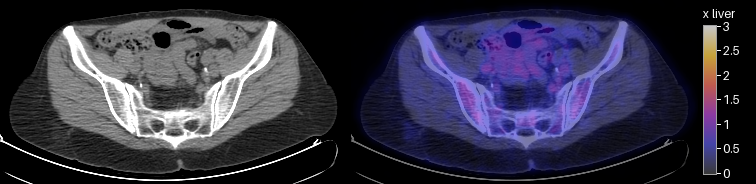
18F-FDG PET/CT, transverse slice; left: CT; right: fused PET/CT.
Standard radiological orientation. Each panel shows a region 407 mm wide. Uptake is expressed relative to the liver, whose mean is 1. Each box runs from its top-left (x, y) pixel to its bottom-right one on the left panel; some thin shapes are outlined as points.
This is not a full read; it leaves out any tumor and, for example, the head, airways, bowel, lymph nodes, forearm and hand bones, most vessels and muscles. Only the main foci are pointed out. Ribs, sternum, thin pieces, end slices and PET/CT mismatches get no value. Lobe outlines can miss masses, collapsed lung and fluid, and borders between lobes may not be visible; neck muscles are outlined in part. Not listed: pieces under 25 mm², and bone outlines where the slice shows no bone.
Pelvic level.
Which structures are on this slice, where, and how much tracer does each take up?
Right iliac artery: (136, 56) to (140, 60). The left iliac vein is at (208, 64) to (218, 76). Right iliac vein: (131, 64) to (139, 73). The left deep back muscles are at (186, 140) to (200, 146). The right deep back muscles are at (146, 138) to (168, 146). Left gluteus maximus outline (283, 93) (290, 94) (290, 103) (285, 109) (245, 127) (223, 141) (213, 142) (213, 138) (241, 114): mean uptake 0.3 times the liver's. The right gluteus maximus is at outline (55, 96) (127, 131) (141, 145) (132, 147) (69, 122) (57, 110), mean uptake 0.3 times the liver's. The left gluteus medius is at outline (286, 42) (295, 50) (294, 82) (238, 110) (239, 101) (250, 85) (280, 63) (282, 48), mean uptake 0.3 times the liver's. Right gluteus medius (48, 57) to (108, 114): mean uptake 0.4 times the liver's. The left gluteus minimus is at outline (276, 34) (281, 38) (280, 59) (267, 72) (248, 81) (250, 75) (270, 59). Right gluteus minimus at outline (62, 42) (66, 45) (71, 59) (96, 82) (96, 85) (78, 76) (68, 67) (61, 53). The left iliopsoas is at (213, 33) to (262, 75), mean uptake 0.3 times the liver's. Right iliopsoas, (84, 47) to (134, 78), mean uptake 0.4 times the liver's. The left ilium is at outline (269, 22) (276, 24) (269, 59) (242, 82) (228, 119) (215, 129) (215, 103) (219, 84) (227, 76) (244, 68) (254, 57), mean uptake 0.8 times the liver's. Right ilium outline (69, 26) (89, 60) (103, 73) (126, 85) (125, 91) (133, 115) (133, 128) (130, 131) (115, 118) (100, 82) (75, 63) (70, 45) (63, 35) (63, 30): mean uptake 0.8 times the liver's. The sacrum is at (127, 85) to (218, 147), mean uptake 0.7 times the liver's.